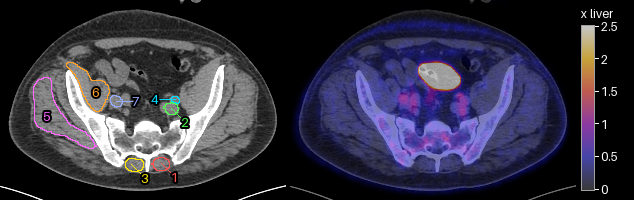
FDG PET/CT, axial slice; left: CT; right: fused PET/CT.
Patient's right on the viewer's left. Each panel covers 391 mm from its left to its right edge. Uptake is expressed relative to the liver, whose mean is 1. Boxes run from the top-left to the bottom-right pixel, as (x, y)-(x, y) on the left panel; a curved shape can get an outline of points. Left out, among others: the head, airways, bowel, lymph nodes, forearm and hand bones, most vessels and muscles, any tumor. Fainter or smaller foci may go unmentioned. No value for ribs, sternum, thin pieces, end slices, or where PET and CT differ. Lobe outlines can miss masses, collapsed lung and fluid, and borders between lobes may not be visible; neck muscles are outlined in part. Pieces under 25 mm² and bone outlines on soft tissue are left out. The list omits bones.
The slice passes through the pelvis.
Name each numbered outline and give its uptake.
1: left paraspinal muscles, about 0.2 x liver
2: left iliac vein, about 0.9 x liver
3: right paraspinal muscles, about 0.3 x liver
4: left iliac artery
5: right gluteus medius, about 0.3 x liver
6: right iliopsoas muscle, about 0.4 x liver
7: right iliac vein, about 0.9 x liver
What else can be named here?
Right iliac artery: (121, 93)-(128, 99)
Left gluteus maximus: outline (245, 135) (249, 138) (248, 144) (226, 159) (196, 170) (184, 169) (185, 165) (205, 152); about 0.2 x liver
Right gluteus maximus: outline (46, 138) (62, 140) (72, 147) (91, 154) (107, 165) (108, 171) (95, 173) (82, 167) (49, 145); about 0.2 x liver
Left gluteus medius: (199, 75)-(253, 146); about 0.3 x liver
Left gluteus minimus: outline (228, 69) (236, 71) (238, 77) (223, 112) (213, 119) (222, 99) (224, 75); about 0.3 x liver
Right gluteus minimus: outline (55, 73) (62, 74) (67, 100) (80, 119) (82, 124) (80, 126) (71, 121) (58, 100) (54, 82); about 0.3 x liver
Left iliopsoas muscle: (179, 58)-(218, 112); about 0.3 x liver
There is increased uptake at (129, 63)-(169, 89) (peak above the display maximum of 2.5 x liver).